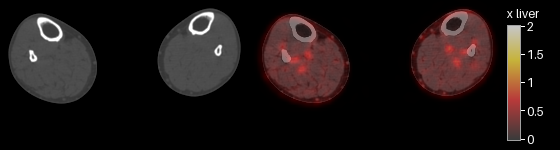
PET/CT with FDG, transverse slice (bone window); left: CT; right: fused PET/CT.
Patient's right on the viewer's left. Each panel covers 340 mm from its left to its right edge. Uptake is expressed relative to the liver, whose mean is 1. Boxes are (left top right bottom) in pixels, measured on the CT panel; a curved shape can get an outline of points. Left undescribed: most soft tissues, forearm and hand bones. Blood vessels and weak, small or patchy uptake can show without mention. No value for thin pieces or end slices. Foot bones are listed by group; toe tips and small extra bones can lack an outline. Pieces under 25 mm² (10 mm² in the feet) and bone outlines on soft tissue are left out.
Lower legs.
Outlined structures:
Left fibula: (214 44 222 55)
Right fibula: (29 49 37 62)
Left tibia: (188 11 214 35); mean uptake 0.1 times the liver's
Right tibia: (36 16 62 42); mean uptake 0.1 times the liver's